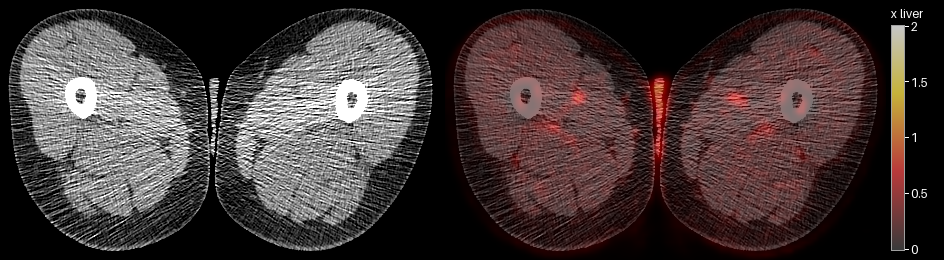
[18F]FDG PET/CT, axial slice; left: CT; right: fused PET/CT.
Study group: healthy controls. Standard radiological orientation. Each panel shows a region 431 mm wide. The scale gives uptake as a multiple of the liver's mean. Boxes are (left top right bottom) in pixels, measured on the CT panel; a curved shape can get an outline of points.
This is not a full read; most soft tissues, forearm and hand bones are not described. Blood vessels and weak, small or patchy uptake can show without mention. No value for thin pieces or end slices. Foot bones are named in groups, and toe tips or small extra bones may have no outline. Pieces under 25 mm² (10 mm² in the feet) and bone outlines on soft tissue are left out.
Thigh level.
Left femur (334 79 367 122): about 0.2 x liver. Right femur (64 76 97 118): about 0.2 x liver.